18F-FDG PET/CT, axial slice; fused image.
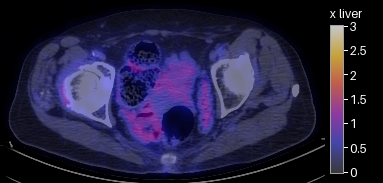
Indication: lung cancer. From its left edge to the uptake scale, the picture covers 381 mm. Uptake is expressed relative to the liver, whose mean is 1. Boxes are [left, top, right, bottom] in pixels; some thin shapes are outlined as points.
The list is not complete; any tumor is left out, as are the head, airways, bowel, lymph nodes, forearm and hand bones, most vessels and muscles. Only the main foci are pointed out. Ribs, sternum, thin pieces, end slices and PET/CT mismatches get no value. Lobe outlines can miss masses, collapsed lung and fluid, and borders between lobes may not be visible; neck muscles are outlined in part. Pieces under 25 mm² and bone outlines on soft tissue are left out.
Pelvic level.
[{"structure": "left external iliac or femoral artery", "location": "[217, 48, 221, 53]"}, {"structure": "right external iliac or femoral artery", "location": "[92, 50, 98, 56]"}, {"structure": "left external iliac or femoral vein", "location": "[209, 51, 217, 60]"}, {"structure": "right external iliac or femoral vein", "location": "[98, 53, 105, 60]"}, {"structure": "left gluteus maximus", "location": "outline 283,104 288,107 287,115 284,123 276,130 222,155 206,160 197,159 198,153 204,147 234,125", "uptake": "about 0.2 x liver"}, {"structure": "right gluteus maximus", "location": "outline 40,110 105,134 137,152 143,160 135,163 72,140 48,127 39,117", "uptake": "about 0.3 x liver"}, {"structure": "left gluteus medius", "location": "[261, 53, 289, 106]", "uptake": "about 0.2 x liver"}, {"structure": "right gluteus medius", "location": "[31, 69, 46, 103]", "uptake": "about 0.3 x liver"}, {"structure": "left gluteus minimus", "location": "[249, 51, 269, 103]", "uptake": "about 0.2 x liver"}, {"structure": "right gluteus minimus", "location": "outline 52,67 54,89 57,98 63,103 63,106 59,105 46,94 45,87 48,73"}, {"structure": "left iliopsoas muscle", "location": "[221, 33, 254, 58]", "uptake": "about 0.2 x liver"}, {"structure": "right iliopsoas muscle", "location": "[66, 44, 90, 62]", "uptake": "about 0.3 x liver"}, {"structure": "left iliac bone and acetabulum", "location": "[211, 53, 253, 116]", "uptake": "about 0.2 x liver"}, {"structure": "right iliac bone and acetabulum", "location": "[71, 62, 114, 126]", "uptake": "about 0.4 x liver"}, {"structure": "coccyx or lowest sacrum", "location": "[161, 154, 175, 163]"}, {"structure": "right femur", "location": "[64, 70, 100, 107]", "uptake": "about 0.3 x liver"}]